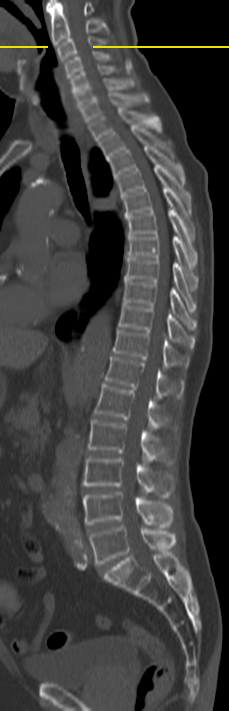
The yellow line on this side view shows where the following axial slice lies.
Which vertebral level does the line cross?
The line crosses the C3 vertebral body.
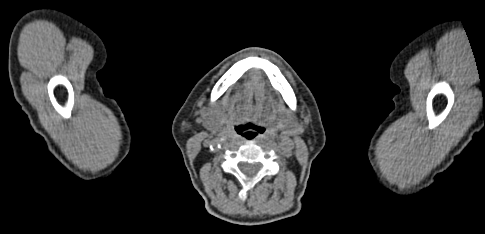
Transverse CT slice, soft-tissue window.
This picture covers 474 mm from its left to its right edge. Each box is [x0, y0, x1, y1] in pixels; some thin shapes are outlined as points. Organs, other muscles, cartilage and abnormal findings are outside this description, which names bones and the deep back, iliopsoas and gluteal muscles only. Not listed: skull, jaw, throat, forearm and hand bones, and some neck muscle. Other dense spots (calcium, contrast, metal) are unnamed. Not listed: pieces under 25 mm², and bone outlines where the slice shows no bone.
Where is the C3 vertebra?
Outline 251,144 261,148 265,159 269,159 268,153 273,151 276,156 272,161 278,169 256,181 242,200 239,196 241,182 222,165 227,160 225,151 232,151 229,156 233,159 237,155 234,151.
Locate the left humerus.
At [426, 81, 453, 128].
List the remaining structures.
Right humerus: [48, 74, 73, 118]